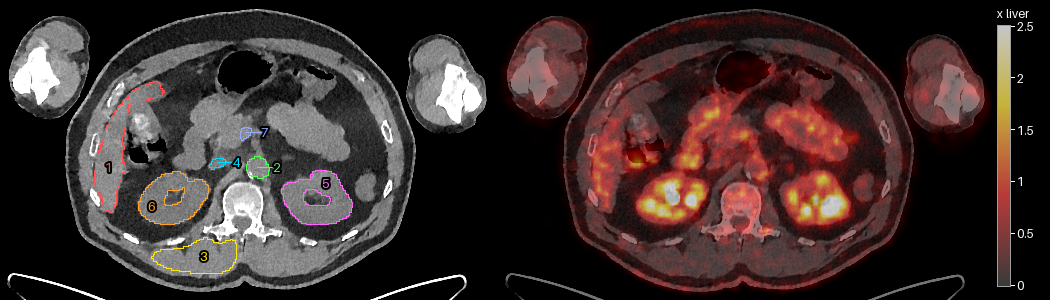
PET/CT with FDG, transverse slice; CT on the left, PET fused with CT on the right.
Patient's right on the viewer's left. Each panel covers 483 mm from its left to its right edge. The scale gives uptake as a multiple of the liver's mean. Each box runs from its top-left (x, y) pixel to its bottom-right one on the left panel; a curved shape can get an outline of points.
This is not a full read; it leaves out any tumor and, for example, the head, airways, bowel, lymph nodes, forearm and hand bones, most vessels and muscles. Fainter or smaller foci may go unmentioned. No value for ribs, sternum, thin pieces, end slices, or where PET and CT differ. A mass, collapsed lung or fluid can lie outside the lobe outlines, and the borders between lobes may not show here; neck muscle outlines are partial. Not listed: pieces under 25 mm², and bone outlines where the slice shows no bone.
Abdominal level.
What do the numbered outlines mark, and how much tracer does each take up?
1: liver, here 0.8 times the whole liver's mean
2: aorta, about 0.6 x liver
3: right paraspinal muscles, about 0.2 x liver
4: IVC
5: left kidney, about 1.8 x liver
6: right kidney, about 1.7 x liver
7: portal or splenic vein
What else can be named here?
Left adrenal: (283, 156) to (289, 160)
Gallbladder: (129, 102) to (156, 129); about 0.2 x liver
Pancreas: (215, 113) to (248, 149); about 0.6 x liver
Stomach with its contents: (191, 48) to (276, 126); about 0.4 x liver
Left paraspinal muscles: (246, 237) to (324, 273); about 0.2 x liver
Left psoas muscle: (266, 199) to (276, 221)
Right psoas muscle: (208, 199) to (218, 219)
Left humerus: (438, 62) to (471, 121); about 0.2 x liver
Right humerus: (25, 45) to (58, 101); about 0.2 x liver
Vertebra: (203, 182) to (280, 243); about 0.8 x liver
Right ribs: (89, 134) to (98, 154) and (89, 188) to (98, 205) and (123, 232) to (138, 242) and (166, 238) to (183, 244)
Left ribs: (382, 120) to (392, 141) and (383, 180) to (392, 196) and (343, 229) to (356, 239) and (300, 239) to (316, 245)
Increased uptake in or close to the left kidney lies at (304, 205) to (312, 215), (315, 196) to (319, 203) and (323, 196) to (345, 216); brightest of these: peak above the display maximum of 2.5 x liver. On PET there is increased uptake at (148, 200) to (156, 210), (165, 182) to (181, 204) and (188, 194) to (198, 206), in or next to the right kidney (brightest of these: peak above the display maximum of 2.5 x liver).